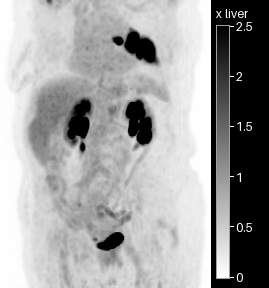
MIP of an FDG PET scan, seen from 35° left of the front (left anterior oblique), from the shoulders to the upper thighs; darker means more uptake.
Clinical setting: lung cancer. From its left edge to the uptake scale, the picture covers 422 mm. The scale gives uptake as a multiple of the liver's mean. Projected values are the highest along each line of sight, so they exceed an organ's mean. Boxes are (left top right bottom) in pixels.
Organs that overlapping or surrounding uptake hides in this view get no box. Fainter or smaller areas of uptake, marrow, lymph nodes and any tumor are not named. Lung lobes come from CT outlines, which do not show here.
Spleen, (121 75 168 103), projected value about 0.8 x the liver's mean. Liver (23 79 103 168): projected value about 1.1 x the liver's mean. Right kidney, (60 94 95 150), peak above 2.5 times the liver's mean, the top of the scale. The left kidney is at (118 99 156 148), peak above 2.5 times the liver's mean, the top of the scale. Urinary bladder, (90 232 125 250), peak above 2.5 times the liver's mean, the top of the scale.
An area of increased uptake lies in the chest, left of the midline, covering (111 28 159 64); peak above 2.5 times the liver's mean, the top of the scale.
Further increased uptake at (79 142 86 150) (peak above 2.5 times the liver's mean, the top of the scale) lies outside the named organs, though on this projection it may overlap them.